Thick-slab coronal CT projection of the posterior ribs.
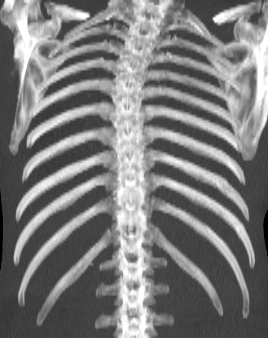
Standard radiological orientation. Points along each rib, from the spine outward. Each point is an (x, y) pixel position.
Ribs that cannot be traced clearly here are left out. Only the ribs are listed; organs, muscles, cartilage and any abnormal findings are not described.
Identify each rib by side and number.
Right rib 1: (124, 9)
Left rib 1: (180, 15)
Right rib 2: (121, 17) (98, 17) (74, 30)
Left rib 2: (176, 24) (213, 40)
Right rib 3: (115, 32) (95, 31) (72, 40)
Left rib 3: (170, 42) (190, 46)
Right rib 4: (110, 48) (89, 48)
Left rib 4: (165, 57) (185, 62) (204, 68)
Right rib 5: (105, 64) (84, 66) (60, 74)
Left rib 5: (160, 74) (180, 78) (200, 85)
Right rib 6: (100, 84) (79, 87) (57, 97)
Left rib 6: (157, 91) (177, 95) (198, 103)
Right rib 7: (98, 108) (77, 113) (56, 121)
Left rib 7: (156, 111) (177, 114) (198, 123)
Right rib 8: (99, 134) (78, 138) (58, 148)
Left rib 8: (157, 131) (178, 138) (200, 148)
Right rib 9: (101, 158) (80, 166) (60, 176)
Left rib 9: (159, 156) (180, 164) (201, 175)
Right rib 10: (101, 179) (81, 190) (60, 202)
Left rib 10: (160, 181) (181, 188) (202, 199)
Right rib 11: (102, 206) (81, 217) (61, 233)
Left rib 11: (160, 204) (181, 215) (203, 228)
Right rib 12: (103, 241) (83, 263) (63, 283)
Left rib 12: (162, 240) (183, 261) (204, 280)